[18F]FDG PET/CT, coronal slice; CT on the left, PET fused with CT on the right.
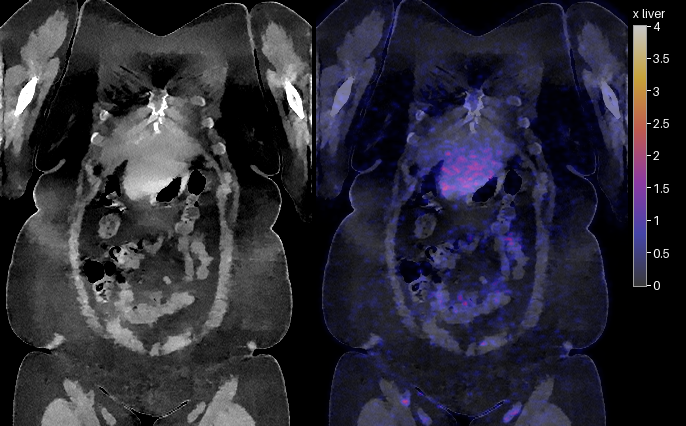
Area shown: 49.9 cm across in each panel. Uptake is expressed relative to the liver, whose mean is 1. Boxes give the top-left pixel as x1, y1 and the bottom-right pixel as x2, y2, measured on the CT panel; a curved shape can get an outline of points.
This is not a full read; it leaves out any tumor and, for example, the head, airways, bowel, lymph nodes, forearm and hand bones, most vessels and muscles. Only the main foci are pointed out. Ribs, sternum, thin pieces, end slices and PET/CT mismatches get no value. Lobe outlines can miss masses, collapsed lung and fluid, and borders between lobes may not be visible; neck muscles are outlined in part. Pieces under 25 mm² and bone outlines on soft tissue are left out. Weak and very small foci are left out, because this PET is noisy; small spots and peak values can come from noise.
The plane lies in the front part of the trunk.
Structures:
- Liver: x1=103 y1=132 x2=185 y2=198; here 0.9 times the whole liver's mean
- Stomach with its contents: x1=149 y1=166 x2=188 y2=205; about 0.3 x liver
- Left humerus: x1=285 y1=77 x2=303 y2=118; about 0.5 x liver
- Right humerus: x1=15 y1=74 x2=36 y2=114; about 0.4 x liver
- Right ribs: x1=100 y1=110 x2=107 y2=119 and x1=91 y1=134 x2=96 y2=141
- Left ribs: x1=209 y1=119 x2=212 y2=126 and x1=220 y1=144 x2=224 y2=150